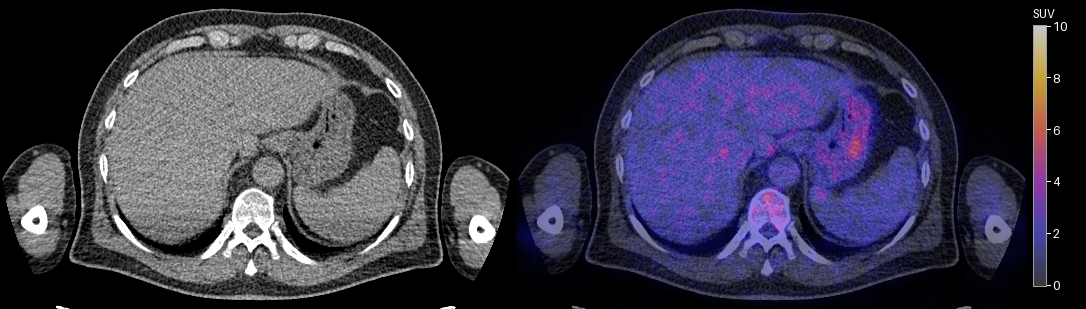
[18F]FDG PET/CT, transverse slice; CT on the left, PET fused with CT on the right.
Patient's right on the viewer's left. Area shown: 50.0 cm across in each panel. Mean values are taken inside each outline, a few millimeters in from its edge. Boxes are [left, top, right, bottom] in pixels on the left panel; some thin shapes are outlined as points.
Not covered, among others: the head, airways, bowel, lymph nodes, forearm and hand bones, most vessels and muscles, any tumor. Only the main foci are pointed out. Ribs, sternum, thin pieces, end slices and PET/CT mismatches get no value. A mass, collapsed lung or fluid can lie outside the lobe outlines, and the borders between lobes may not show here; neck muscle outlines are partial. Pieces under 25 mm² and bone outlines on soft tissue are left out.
Lower chest and upper abdomen.
The liver is at [109, 53, 336, 242], SUVmean 2.0. Left lower lobe: outline 284,207 291,222 304,237 333,249 312,252 304,251 298,246 284,222. The right lower lobe is at outline 220,221 217,236 202,248 175,252 164,251 154,245 182,246 197,240 and [141, 238, 151, 243]. Spleen, [294, 147, 399, 242], SUVmean 1.8. The stomach is at [275, 92, 354, 188], SUVmean 2.8; in or next to it: peak SUV 5.8 in this picture. The aorta is at [252, 156, 283, 186], SUVmean 2.1. Left deep back muscles [257, 250, 319, 282]: SUVmean 0.8. Right deep back muscles, [184, 249, 245, 279], SUVmean 0.8. Left humerus, [469, 215, 494, 242], SUVmean 0.8. The right humerus is at [22, 205, 46, 234], SUVmean 1.1. The vertebrae (parts of two levels) are at [223, 189, 279, 259] and [246, 260, 256, 274], SUVmean 3.1. Right ribs: [124, 72, 137, 86] and [106, 112, 114, 128] and [100, 155, 106, 182] and [115, 216, 150, 251] and [201, 223, 231, 257]. Left ribs: [386, 80, 400, 97] and [403, 120, 411, 140] and [406, 164, 413, 186] and [361, 218, 397, 252] and outline 275,224 282,238 285,238 292,247 313,263 298,260 284,249 281,241 272,230.